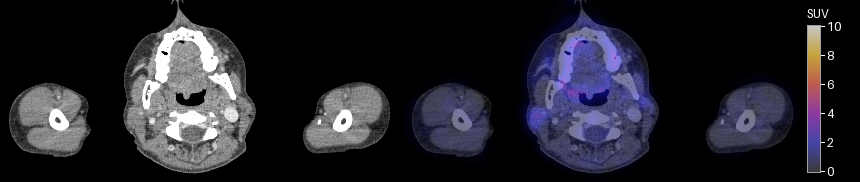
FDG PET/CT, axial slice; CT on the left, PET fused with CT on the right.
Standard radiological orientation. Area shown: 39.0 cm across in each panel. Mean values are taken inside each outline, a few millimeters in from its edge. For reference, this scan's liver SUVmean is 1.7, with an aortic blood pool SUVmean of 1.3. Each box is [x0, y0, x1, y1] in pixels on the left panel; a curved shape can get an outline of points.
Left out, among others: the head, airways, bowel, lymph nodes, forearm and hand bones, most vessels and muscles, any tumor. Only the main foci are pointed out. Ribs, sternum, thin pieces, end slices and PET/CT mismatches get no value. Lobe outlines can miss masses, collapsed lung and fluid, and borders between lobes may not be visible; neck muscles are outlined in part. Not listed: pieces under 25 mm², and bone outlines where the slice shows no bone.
Level of the upper cervical spine.
On this slice:
- Left humerus: [333, 110, 351, 131]; SUVmean 0.5
- Right humerus: [49, 109, 68, 130]; SUVmean 0.6
- Cervical vertebra: [178, 111, 204, 124] and [211, 113, 217, 123] and [166, 125, 179, 138] and [205, 130, 216, 138]
Focal uptake at the level of the upper neck, right of the midline, in front of the spine, at [156, 78, 179, 96]: peak SUV 3.2 in this picture. A focus of increased uptake lies at the level of the upper neck, over 4 cm in front of the spine, at [208, 51, 213, 65]; peak SUV 3.1 in this picture. There is a focus of increased uptake at the level of the upper neck, over 4 cm in front of the spine (peak SUV 2.8 in this picture), at [168, 40, 178, 47].